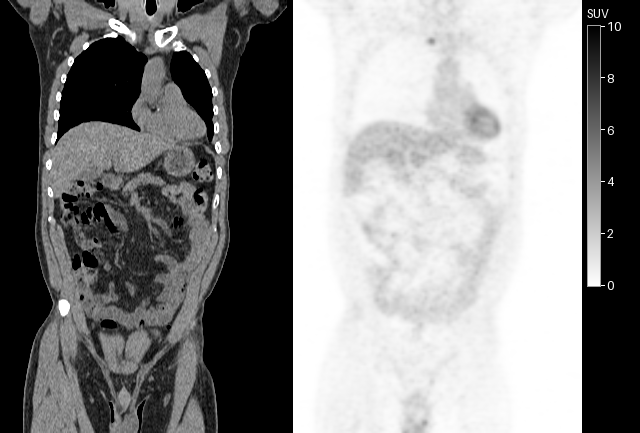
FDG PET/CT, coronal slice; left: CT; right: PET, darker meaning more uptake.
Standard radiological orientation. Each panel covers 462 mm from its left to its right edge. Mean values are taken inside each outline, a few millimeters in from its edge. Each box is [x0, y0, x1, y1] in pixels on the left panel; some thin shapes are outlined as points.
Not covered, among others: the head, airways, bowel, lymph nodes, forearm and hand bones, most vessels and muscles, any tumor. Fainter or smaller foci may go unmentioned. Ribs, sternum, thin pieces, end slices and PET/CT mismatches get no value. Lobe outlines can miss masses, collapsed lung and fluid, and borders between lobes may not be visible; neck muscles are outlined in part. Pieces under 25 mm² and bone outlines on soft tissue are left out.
The plane lies in the front part of the trunk.
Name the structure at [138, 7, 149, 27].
Right thyroid lobe, SUVmean about 1.5, below the liver.
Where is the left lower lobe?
At [209, 135, 211, 140].
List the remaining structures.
Right ventricle: [145, 92, 188, 140]; SUVmean about 2.0, similar to the liver
Gallbladder: [78, 169, 101, 179]; SUVmean about 0.9, below the liver
Right upper lobe: [62, 36, 145, 96]; SUVmean about 0.3, well below the liver
Left clavicle: [155, 26, 176, 46]; SUVmean about 1.4
Right middle lobe: [60, 94, 138, 130]; SUVmean about 0.4, well below the liver
Left thyroid lobe: [150, 11, 161, 25]
Right clavicle: [109, 19, 134, 38]; SUVmean about 0.9
Left ribs: [172, 41, 185, 50] and [193, 54, 197, 61] and [205, 69, 209, 78] and [212, 88, 217, 95] and [213, 105, 217, 113] and [214, 122, 218, 132] and [216, 141, 220, 151] and [218, 167, 220, 177] and [214, 195, 218, 207]
Left upper lobe: [170, 51, 213, 138]; SUVmean about 0.4, well below the liver
Right atrium: [130, 96, 150, 126]; SUVmean about 1.6, below the liver
Aorta: [141, 58, 163, 104]; SUVmean about 1.8, below the liver
Right ilium: [59, 300, 68, 316]; SUVmean about 1.1
Pulmonary artery: [163, 82, 179, 93]; SUVmean about 1.4, below the liver
Right lower lobe: [57, 114, 90, 138]; SUVmean about 0.4, well below the liver
Stomach: [164, 144, 193, 175]; SUVmean about 1.7, below the liver
Right ribs: [103, 32, 115, 36] and [83, 43, 87, 50] and [67, 56, 73, 65] and [60, 75, 65, 81] and [56, 92, 59, 100] and [54, 111, 58, 119] and [51, 133, 56, 141] and [46, 159, 49, 168] and [48, 187, 51, 196]
Pancreas: [122, 172, 164, 196]; SUVmean about 1.2, below the liver
Liver: [50, 122, 173, 198]; SUVmean about 2.2
Right iliopsoas: [65, 322, 77, 359]; SUVmean about 0.5
Left ventricle: [181, 114, 201, 134]; SUVmean about 3.0, above the liver
Myocardium: [170, 109, 206, 138]; SUVmean about 3.5, above the liver
There is a focus of increased uptake in the chest, near the midline, next to the right clavicle (peak SUV 4.2 in this picture), at [136, 37, 140, 42].